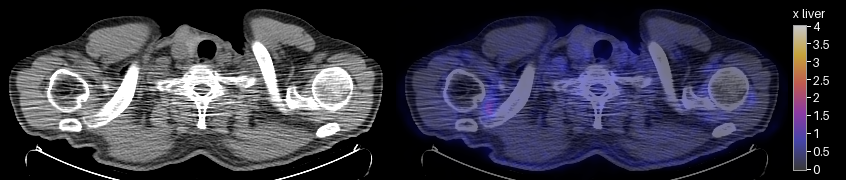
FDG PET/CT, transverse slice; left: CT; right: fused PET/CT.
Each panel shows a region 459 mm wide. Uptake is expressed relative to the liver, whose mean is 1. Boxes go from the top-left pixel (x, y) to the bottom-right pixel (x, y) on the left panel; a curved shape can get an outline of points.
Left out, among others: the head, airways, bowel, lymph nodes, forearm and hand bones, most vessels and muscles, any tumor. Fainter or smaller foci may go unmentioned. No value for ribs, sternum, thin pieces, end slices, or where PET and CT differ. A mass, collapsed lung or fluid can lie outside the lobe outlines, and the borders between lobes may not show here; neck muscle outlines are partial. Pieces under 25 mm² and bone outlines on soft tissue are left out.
The slice passes through the thoracic inlet.
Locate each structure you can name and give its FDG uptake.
[{"structure": "left thyroid lobe", "location": "(217, 43) to (221, 49)"}, {"structure": "right thyroid lobe", "location": "(186, 37) to (203, 55)"}, {"structure": "left deep back muscles", "location": "(209, 100) to (230, 127)", "uptake": "mean uptake 0.4 times the liver's"}, {"structure": "right deep back muscles", "location": "(171, 100) to (195, 124)", "uptake": "mean uptake 0.4 times the liver's"}, {"structure": "left clavicle", "location": "outline (256, 44) (261, 45) (269, 56) (279, 95) (289, 112) (280, 109) (272, 100) (254, 51)", "uptake": "mean uptake 0.2 times the liver's"}, {"structure": "right clavicle", "location": "outline (132, 69) (136, 72) (136, 79) (128, 104) (107, 122) (98, 126) (87, 125) (83, 118) (85, 111) (104, 105) (118, 91)", "uptake": "mean uptake 0.4 times the liver's"}, {"structure": "left humerus", "location": "(312, 67) to (352, 112)", "uptake": "mean uptake 0.1 times the liver's"}, {"structure": "right humerus", "location": "(47, 69) to (88, 112)", "uptake": "mean uptake 0.2 times the liver's"}, {"structure": "left scapula", "location": "(285, 87) to (320, 110) and (317, 122) to (339, 135)", "uptake": "mean uptake 0.3 times the liver's"}, {"structure": "right scapula", "location": "(60, 116) to (81, 130)", "uptake": "mean uptake 0.3 times the liver's"}, {"structure": "vertebrae (parts of two levels)", "location": "(189, 65) to (207, 75) and outline (207, 71) (225, 90) (207, 103) (204, 112) (205, 127) (200, 128) (197, 126) (199, 112) (195, 101) (187, 95) (167, 90) (183, 85) (190, 76) (204, 77)"}, {"structure": "right rib", "location": "(158, 79) to (181, 89)"}, {"structure": "left rib", "location": "(219, 76) to (254, 87)"}]